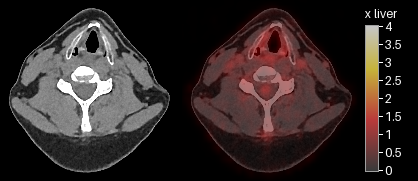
18F-FDG PET/CT, axial view; left: CT; right: fused PET/CT.
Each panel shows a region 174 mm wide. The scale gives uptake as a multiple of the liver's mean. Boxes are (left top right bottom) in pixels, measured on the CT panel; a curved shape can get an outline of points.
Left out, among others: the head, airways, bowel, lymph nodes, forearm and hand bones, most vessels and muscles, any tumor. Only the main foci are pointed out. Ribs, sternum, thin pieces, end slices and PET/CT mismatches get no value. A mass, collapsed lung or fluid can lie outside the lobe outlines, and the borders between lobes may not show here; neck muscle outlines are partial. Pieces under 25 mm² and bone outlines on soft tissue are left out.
Level of the middle cervical spine.
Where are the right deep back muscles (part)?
At (60 115 70 123).
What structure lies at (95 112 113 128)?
Left deep back muscles (part).
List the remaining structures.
Cervical vertebrae (parts of two levels): (76 66 91 71) and outline 72,72 78,79 89,79 95,72 104,82 114,77 111,93 99,96 89,106 89,131 81,131 82,112 78,103 69,94 58,90 58,79 69,82; mean uptake 0.7 times the liver's